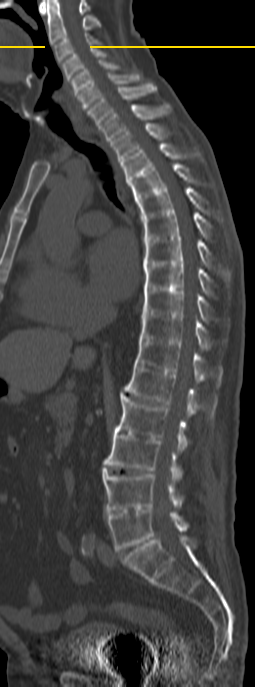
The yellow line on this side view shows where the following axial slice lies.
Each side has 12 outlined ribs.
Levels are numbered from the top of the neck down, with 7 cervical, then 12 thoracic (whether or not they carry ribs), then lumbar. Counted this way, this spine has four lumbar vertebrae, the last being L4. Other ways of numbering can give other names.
Level: C3.
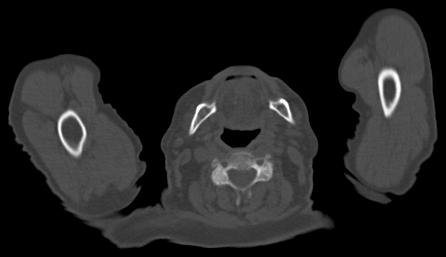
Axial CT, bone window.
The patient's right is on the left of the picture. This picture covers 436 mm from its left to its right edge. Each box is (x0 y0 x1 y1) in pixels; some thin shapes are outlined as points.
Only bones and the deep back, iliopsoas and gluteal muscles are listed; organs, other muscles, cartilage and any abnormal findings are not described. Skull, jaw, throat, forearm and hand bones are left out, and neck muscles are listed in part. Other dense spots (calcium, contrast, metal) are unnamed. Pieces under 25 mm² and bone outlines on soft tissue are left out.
C3 vertebra at (211 151 273 205). The left humerus is at (378 67 400 119). Right humerus: (58 109 86 159).